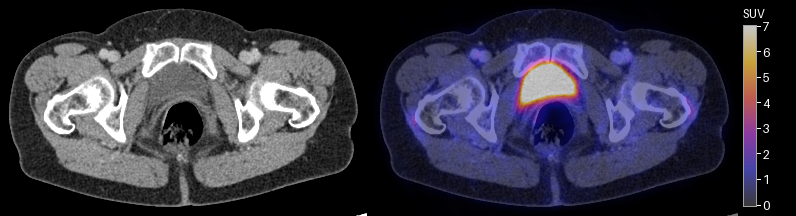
FDG PET/CT, transverse slice; CT on the left, PET fused with CT on the right.
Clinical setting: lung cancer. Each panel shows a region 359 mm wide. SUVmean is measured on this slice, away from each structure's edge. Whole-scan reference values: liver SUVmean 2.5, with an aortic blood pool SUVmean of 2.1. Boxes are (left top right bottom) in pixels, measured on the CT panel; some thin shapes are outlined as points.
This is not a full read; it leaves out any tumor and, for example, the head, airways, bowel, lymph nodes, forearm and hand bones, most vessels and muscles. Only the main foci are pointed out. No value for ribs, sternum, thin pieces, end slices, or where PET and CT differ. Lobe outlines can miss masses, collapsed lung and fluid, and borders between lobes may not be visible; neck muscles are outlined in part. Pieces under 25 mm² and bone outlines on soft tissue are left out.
Pelvis.
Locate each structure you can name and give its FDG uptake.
[{"structure": "urinary bladder", "location": "(150 64 204 101)", "uptake": "peak over SUV 7, where the scale ends"}, {"structure": "left femoral artery", "location": "(254 51 259 58)"}, {"structure": "right femoral artery", "location": "(100 48 107 58)"}, {"structure": "left femoral vein", "location": "(240 51 251 61)"}, {"structure": "right femoral vein", "location": "(108 51 117 60)"}, {"structure": "left gluteus maximus", "location": "(197 133 307 186)", "uptake": "SUVmean about 0.6"}, {"structure": "right gluteus maximus", "location": "(51 137 165 186)", "uptake": "SUVmean about 0.7"}, {"structure": "left iliopsoas", "location": "(260 56 288 80)", "uptake": "SUVmean about 0.7"}, {"structure": "right iliopsoas", "location": "(74 54 100 75)", "uptake": "SUVmean about 0.7"}, {"structure": "left acetabulum and ischium", "location": "(235 99 262 141)", "uptake": "SUVmean about 1.1"}, {"structure": "left pubic bone", "location": "(181 44 216 78)", "uptake": "SUVmean about 1.5"}, {"structure": "right acetabulum and ischium", "location": "(95 90 127 141)", "uptake": "SUVmean about 1.1"}, {"structure": "right pubic bone", "location": "(141 42 177 76)", "uptake": "SUVmean about 1.6"}, {"structure": "left femur", "location": "(248 81 318 127)", "uptake": "SUVmean about 0.8"}, {"structure": "right femur", "location": "(44 76 114 133)", "uptake": "SUVmean about 0.8"}]